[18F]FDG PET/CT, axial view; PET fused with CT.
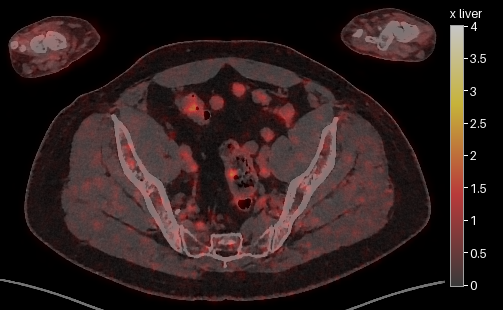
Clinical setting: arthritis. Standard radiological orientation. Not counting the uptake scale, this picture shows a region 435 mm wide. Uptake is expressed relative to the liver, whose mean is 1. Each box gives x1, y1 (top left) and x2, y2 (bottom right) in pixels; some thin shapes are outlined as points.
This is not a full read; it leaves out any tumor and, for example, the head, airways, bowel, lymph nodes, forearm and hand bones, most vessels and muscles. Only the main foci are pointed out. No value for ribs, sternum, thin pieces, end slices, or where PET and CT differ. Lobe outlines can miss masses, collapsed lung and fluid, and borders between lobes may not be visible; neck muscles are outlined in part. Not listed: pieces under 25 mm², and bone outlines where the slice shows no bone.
Pelvic level.
Left iliac artery: x1=260 y1=146 x2=268 y2=155. The right iliac artery is at x1=181 y1=144 x2=191 y2=155. Left iliac vein at x1=258 y1=156 x2=271 y2=177. Right iliac vein: x1=183 y1=156 x2=196 y2=172. Left deep back muscles: x1=240 y1=260 x2=252 y2=268. Right deep back muscles at x1=197 y1=257 x2=220 y2=269. The left gluteus maximus is at outline 381,201 386,206 385,219 365,236 286,268 270,266 273,258 310,233, mean uptake 0.3 times the liver's. The right gluteus maximus is at outline 69,196 121,226 168,247 186,264 188,272 177,274 153,268 90,242 69,222, mean uptake 0.2 times the liver's. The left gluteus medius is at outline 358,124 365,124 376,136 385,169 385,191 380,197 361,203 333,219 307,226 309,213 357,168, mean uptake 0.3 times the liver's. Right gluteus medius outline 87,123 94,124 97,157 109,182 145,213 148,222 142,225 127,222 76,199 70,192 76,135: mean uptake 0.3 times the liver's. Left gluteus minimus, outline 344,121 357,124 353,162 334,188 317,197 315,190 337,162 338,127, mean uptake 0.3 times the liver's. The right gluteus minimus is at outline 101,120 108,121 111,127 115,157 126,177 139,190 139,200 113,180 104,163 98,128, mean uptake 0.3 times the liver's. Left iliopsoas, x1=267 y1=106 x2=331 y2=177, mean uptake 0.2 times the liver's. Right iliopsoas, x1=121 y1=110 x2=179 y2=179, mean uptake 0.2 times the liver's. Left ilium outline 334,119 335,164 310,195 304,210 293,220 286,239 273,250 274,228 284,211 291,180 310,164 319,147 322,131: mean uptake 0.4 times the liver's. Right ilium, outline 112,115 127,129 141,161 163,186 178,228 178,242 174,247 165,239 148,211 139,189 122,170, mean uptake 0.5 times the liver's. The sacrum is at x1=179 y1=228 x2=273 y2=268, mean uptake 0.4 times the liver's.